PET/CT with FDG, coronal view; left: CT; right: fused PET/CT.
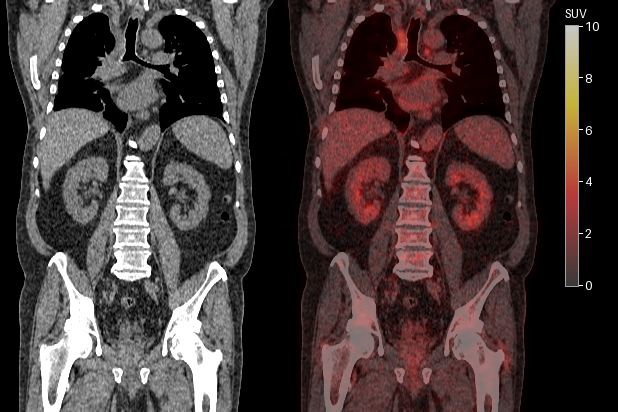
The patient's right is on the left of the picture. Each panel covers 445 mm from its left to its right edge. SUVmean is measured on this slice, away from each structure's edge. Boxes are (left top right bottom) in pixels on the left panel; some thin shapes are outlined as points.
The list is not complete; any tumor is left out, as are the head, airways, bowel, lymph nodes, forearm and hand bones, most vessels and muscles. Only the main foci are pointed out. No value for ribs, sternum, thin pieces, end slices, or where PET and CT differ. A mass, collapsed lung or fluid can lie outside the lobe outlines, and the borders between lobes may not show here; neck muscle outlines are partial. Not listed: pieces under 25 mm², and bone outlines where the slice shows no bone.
The plane lies in the back part of the trunk.
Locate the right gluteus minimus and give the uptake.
Outline 61,285 68,294 70,312 62,329 52,338 46,340 46,337 54,329 61,310 59,293; mean SUV 0.8.
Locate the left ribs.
At (176 9 186 14) and (196 22 203 27) and (207 37 211 42) and (212 51 217 59) and (215 66 219 72) and (217 81 222 87) and (221 94 225 102) and (224 112 228 123) and (229 133 233 143) and (236 161 239 171).
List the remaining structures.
Upper lobe of the right lung: (61 13 113 76); mean SUV 0.5, well below the liver
Aorta: (138 125 160 151) and (141 30 162 48); mean SUV 1.7, similar to the liver
Left femur: (170 331 221 411); mean SUV 0.9
Sacrum: (116 272 143 280); mean SUV 1.0
Left humerus: (222 0 236 3)
Vertebrae (parts of 7 levels): (130 140 134 145) and (126 155 136 158) and (122 161 147 181) and (118 184 148 203) and (114 206 148 224) and (113 228 148 246) and (112 251 150 271); mean SUV 1.9
Right iliopsoas muscle: outline 113,189 115,189 114,218 111,227 112,241 109,254 100,271 93,279 91,295 84,295 74,286 67,266 69,260 72,260 80,270 87,271 88,247 102,210; mean SUV 0.8
Left atrium: (120 81 151 106); mean SUV 1.5, below the liver
Left iliopsoas muscle: outline 151,187 154,189 164,220 175,243 176,265 178,266 176,284 179,287 193,273 203,268 207,272 203,284 189,299 179,306 171,306 169,288 154,257 151,221 149,220; mean SUV 0.8
Left pubis: (140 367 148 383)
Pulmonary artery: (102 62 121 78) and (151 52 169 65); mean SUV 1.4, below the liver
Right gluteus medius: (33 266 58 344); mean SUV 0.6
Lower lobe of the right lung: (54 88 126 130); mean SUV 0.6, well below the liver
Right iliac bone and acetabulum: outline 55,253 64,255 68,278 72,281 73,286 89,298 92,303 93,321 101,348 100,355 97,355 95,346 90,344 84,334 67,332 65,329 65,322 71,315 71,302 57,266 53,261 48,265 49,260; mean SUV 1.2
Left kidney: (163 161 209 229); mean SUV 2.3, above the liver
Middle lobe of the right lung: (57 73 101 93); mean SUV 0.6, well below the liver
Left iliac bone and acetabulum: outline 214,260 225,272 225,280 217,280 204,294 195,316 200,322 197,332 195,334 182,332 173,340 169,340 166,345 166,353 163,355 163,339 173,311 189,300 204,284 208,268; mean SUV 1.2
Right scapula: (30 54 39 87) and (45 0 53 1); mean SUV 0.8
Upper lobe of the left lung: (159 15 215 91); mean SUV 0.5, well below the liver
Lower lobe of the left lung: (160 81 223 130); mean SUV 0.4, well below the liver
Liver: (38 109 108 190); mean SUV 1.8
Left gluteus minimus: (200 290 214 342); mean SUV 0.7
Right ischiopubic ramus: (113 367 121 381)
Right femur: (40 330 91 411); mean SUV 0.9
Right ribs: (92 6 100 10) and (73 17 81 21) and (65 30 69 35) and (60 43 63 50) and (55 60 60 66) and (52 71 57 78) and (50 84 54 93) and (47 103 51 113) and (41 127 44 138) and (34 157 37 166) and (35 189 37 196)
Left iliac vein: (146 279 159 291)
Spleen: (172 116 232 168); mean SUV 1.6, similar to the liver
Right kidney: (62 157 107 224); mean SUV 2.2, above the liver
Left gluteus medius: (212 281 229 340); mean SUV 0.7
On PET there is increased uptake at (185 217 187 220), in or next to the left kidney (SUV up to 4.4 here).
There is a focus of increased uptake in the chest, right of the midline, next to the upper lobe of the right lung (SUV up to 4.6 here), at (115 30 123 50). There is a focus of increased uptake in the chest, left of the midline, next to the aorta (SUV up to 3.4 here), at (143 49 147 55).